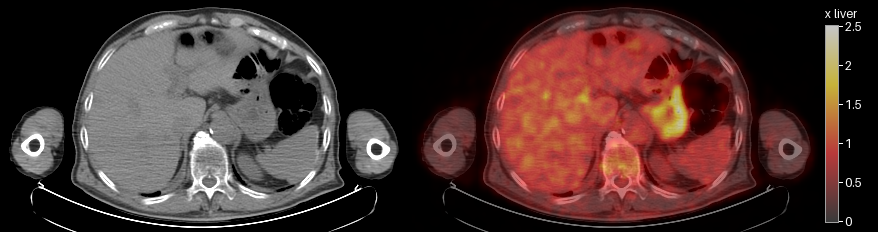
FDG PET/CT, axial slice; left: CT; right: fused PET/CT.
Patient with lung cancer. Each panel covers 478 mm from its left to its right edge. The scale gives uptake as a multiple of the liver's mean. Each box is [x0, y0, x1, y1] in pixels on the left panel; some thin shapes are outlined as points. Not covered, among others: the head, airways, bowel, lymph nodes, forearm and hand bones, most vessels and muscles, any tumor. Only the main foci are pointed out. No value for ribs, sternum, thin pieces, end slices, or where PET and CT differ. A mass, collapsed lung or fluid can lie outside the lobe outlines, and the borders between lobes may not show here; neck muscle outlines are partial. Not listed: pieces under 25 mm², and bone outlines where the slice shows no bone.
The slice passes through the abdomen.
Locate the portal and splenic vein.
At [175, 84, 184, 93].
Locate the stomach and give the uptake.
At [225, 50, 275, 141]; mean uptake 1.3 times the liver's; in or next to it: peak uptake 2.4 times the liver's mean.
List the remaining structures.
Inferior vena cava: [178, 119, 189, 130]
Right deep back muscles: [166, 195, 206, 210]; mean uptake 0.4 times the liver's
Vertebra: [187, 141, 234, 199]; mean uptake 1.2 times the liver's
Right lower lobe: [149, 191, 159, 195]
Left deep back muscles: [214, 195, 261, 210]; mean uptake 0.4 times the liver's
Left kidney: [242, 157, 256, 175]
Left lower lobe: [236, 174, 243, 182]
Left humerus: [362, 137, 389, 161]; mean uptake 0.2 times the liver's
Right humerus: [22, 133, 44, 155]; mean uptake 0.2 times the liver's
Aorta: [211, 119, 235, 143]; mean uptake 0.9 times the liver's
Right ribs: [98, 50, 112, 68] and [85, 94, 92, 110] and [80, 128, 87, 149] and [97, 170, 116, 190] and [144, 194, 172, 203]
Left ribs: [283, 41, 286, 47] and [307, 57, 320, 74] and [323, 96, 330, 113] and [323, 130, 329, 150] and [298, 169, 315, 188] and [229, 175, 232, 181] and [239, 185, 266, 198]
Spleen: [256, 125, 317, 182]; mean uptake 0.8 times the liver's
Liver: [89, 28, 255, 191]; here 1.0 times the whole liver's mean